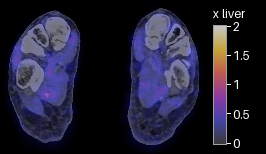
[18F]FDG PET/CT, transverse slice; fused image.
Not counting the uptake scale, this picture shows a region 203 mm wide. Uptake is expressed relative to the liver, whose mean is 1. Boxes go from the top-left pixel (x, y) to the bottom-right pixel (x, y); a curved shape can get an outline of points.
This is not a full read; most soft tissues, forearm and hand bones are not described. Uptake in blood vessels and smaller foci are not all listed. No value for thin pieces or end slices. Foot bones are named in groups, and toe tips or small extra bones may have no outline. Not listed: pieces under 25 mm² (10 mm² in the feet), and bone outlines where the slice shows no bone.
The slice passes through the ankles or feet.
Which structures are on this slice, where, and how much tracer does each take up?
Left tarsal and metatarsal bones, (146, 12) to (191, 87), about 0.1 x liver. Right tarsal and metatarsal bones, (17, 16) to (68, 90), about 0.1 x liver.